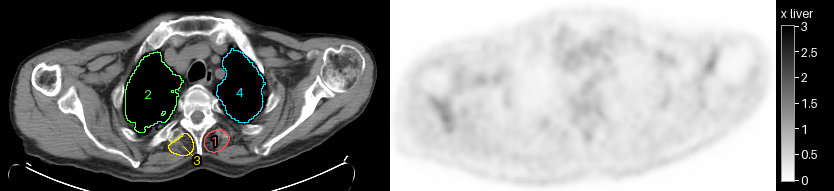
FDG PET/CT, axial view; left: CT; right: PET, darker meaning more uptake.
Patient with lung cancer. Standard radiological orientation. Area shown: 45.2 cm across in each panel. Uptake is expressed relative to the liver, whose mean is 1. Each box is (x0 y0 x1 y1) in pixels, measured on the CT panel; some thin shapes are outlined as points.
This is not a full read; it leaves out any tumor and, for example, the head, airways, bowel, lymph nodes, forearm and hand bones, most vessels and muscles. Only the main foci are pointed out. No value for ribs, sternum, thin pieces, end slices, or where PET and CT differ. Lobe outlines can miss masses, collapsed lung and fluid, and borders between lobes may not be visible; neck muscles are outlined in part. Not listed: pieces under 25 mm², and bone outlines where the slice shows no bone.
Thoracic level.
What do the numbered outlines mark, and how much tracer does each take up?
1: left deep back muscles, mean uptake 0.3 times the liver's
2: right upper lobe, mean uptake 0.2 times the liver's
3: right deep back muscles, mean uptake 0.3 times the liver's
4: left upper lobe, mean uptake 0.2 times the liver's
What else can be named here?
Left clavicle: (216 32 225 43)
Left humerus: (320 45 364 91); mean uptake 0.2 times the liver's
Right humerus: (31 63 61 96); mean uptake 0.2 times the liver's
Left scapula: outline 317,76 320,76 333,94 322,96 306,119 264,153 264,144 296,121 304,102 304,91; mean uptake 0.5 times the liver's
Right scapula: outline 70,88 75,90 82,105 85,124 91,134 104,146 116,149 138,162 136,166 124,156 100,148 87,134 81,120 59,107 59,99; mean uptake 0.5 times the liver's
Sternum: (168 16 223 36)
Vertebrae (parts of three levels): (186 85 212 100) and (181 101 215 155) and (169 129 182 141)
Right ribs: (136 39 161 60) and (113 87 123 107) and (152 121 176 145) and (123 129 136 140)
Left ribs: outline 238,32 245,36 250,48 257,54 262,63 262,73 239,46 237,42 and (265 94 277 112) and (213 101 216 108) and (244 125 261 134)